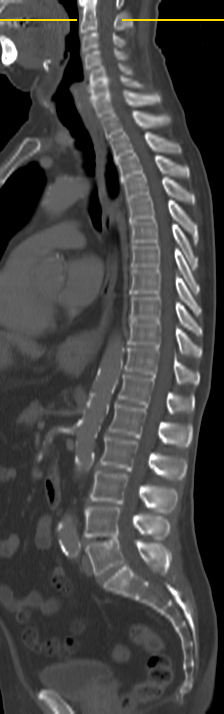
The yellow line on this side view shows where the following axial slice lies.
The line runs through the body of C2.
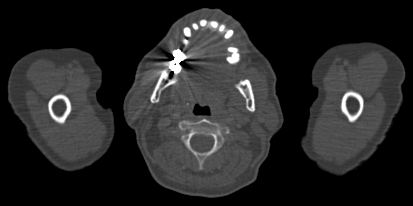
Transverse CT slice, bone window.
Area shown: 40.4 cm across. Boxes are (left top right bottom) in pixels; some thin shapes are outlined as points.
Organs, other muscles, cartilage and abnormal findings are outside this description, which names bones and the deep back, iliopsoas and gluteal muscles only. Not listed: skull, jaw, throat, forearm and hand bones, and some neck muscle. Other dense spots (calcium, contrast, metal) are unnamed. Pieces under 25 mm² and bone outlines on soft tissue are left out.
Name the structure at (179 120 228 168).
C2 vertebra.
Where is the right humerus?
At (48 93 71 124).
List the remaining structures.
Left humerus: (341 90 363 122)